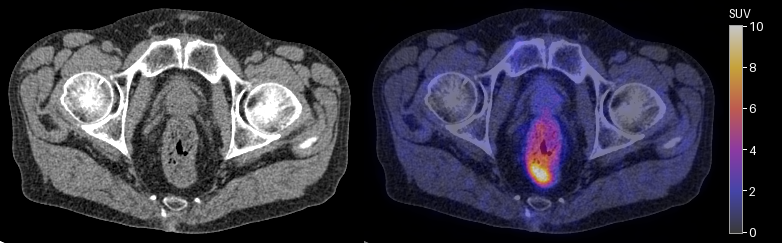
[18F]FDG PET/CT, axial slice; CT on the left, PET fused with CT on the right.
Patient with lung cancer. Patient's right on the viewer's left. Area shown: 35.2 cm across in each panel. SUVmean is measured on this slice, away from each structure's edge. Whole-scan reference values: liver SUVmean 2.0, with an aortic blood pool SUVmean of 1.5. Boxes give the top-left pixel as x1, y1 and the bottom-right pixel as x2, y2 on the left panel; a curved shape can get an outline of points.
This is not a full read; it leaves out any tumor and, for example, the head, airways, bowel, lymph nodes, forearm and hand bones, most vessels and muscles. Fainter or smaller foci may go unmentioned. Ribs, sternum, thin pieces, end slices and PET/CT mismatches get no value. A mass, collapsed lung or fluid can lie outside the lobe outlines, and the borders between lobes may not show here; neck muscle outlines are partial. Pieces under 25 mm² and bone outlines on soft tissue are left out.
Pelvis.
Urinary bladder at x1=174 y1=76 x2=186 y2=82. The left femoral artery is at x1=251 y1=52 x2=261 y2=61. The right femoral artery is at x1=102 y1=41 x2=112 y2=51. Left gluteus maximus, x1=198 y1=153 x2=326 y2=217, SUVmean 0.9. The right gluteus maximus is at x1=33 y1=141 x2=149 y2=215, SUVmean 0.8. The right gluteus medius is at x1=22 y1=89 x2=52 y2=137, SUVmean 0.9. Right gluteus minimus at x1=44 y1=106 x2=64 y2=128. The left iliopsoas is at x1=251 y1=58 x2=294 y2=80, SUVmean 0.9. The right iliopsoas is at x1=74 y1=46 x2=109 y2=66, SUVmean 0.9. Left hip bone outline 198,39 215,44 224,65 242,81 250,82 249,89 241,93 238,101 241,118 265,132 278,135 277,138 260,148 224,158 231,141 230,81 222,75 213,83 200,72 185,68 185,47 188,42: SUVmean 1.1. The right hip bone is at outline 171,38 180,42 180,65 155,75 142,75 138,71 130,81 123,133 127,154 88,134 82,128 84,124 118,109 121,93 110,76 129,69 147,51 151,42, SUVmean 1.3. The coccyx or lowest sacrum is at x1=164 y1=196 x2=186 y2=209. Left femur x1=245 y1=82 x2=302 y2=133 and x1=297 y1=136 x2=317 y2=149: SUVmean 0.6. Right femur x1=59 y1=72 x2=112 y2=124: SUVmean 0.7.
There is increased uptake at x1=162 y1=121 x2=193 y2=185 (peak above SUV 10, the top of the scale).